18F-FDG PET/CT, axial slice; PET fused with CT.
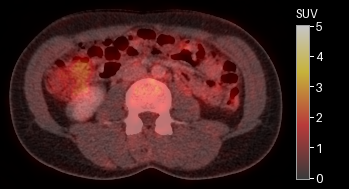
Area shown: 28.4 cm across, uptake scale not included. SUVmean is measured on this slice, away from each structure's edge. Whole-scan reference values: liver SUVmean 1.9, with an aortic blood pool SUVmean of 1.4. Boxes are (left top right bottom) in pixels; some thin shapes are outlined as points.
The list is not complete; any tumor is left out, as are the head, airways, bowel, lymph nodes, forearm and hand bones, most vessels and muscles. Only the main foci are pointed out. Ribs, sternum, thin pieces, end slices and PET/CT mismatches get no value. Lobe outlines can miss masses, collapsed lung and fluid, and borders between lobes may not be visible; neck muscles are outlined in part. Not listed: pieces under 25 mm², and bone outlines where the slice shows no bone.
The slice passes through the abdomen.
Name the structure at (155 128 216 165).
Left deep back muscles, SUVmean about 0.6.
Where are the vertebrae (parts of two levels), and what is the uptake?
At (125 78 176 133) and (132 124 140 131) and (155 126 165 133); SUVmean about 1.8.
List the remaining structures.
Right psoas: (98 83 124 117); SUVmean about 0.6
Right kidney: (68 86 104 119)
Aorta: (151 64 165 77)
Inferior vena cava: (123 66 145 80); SUVmean about 1.1, below the liver
Left psoas: (171 81 199 119); SUVmean about 0.8
Right deep back muscles: (80 128 145 167); SUVmean about 0.6